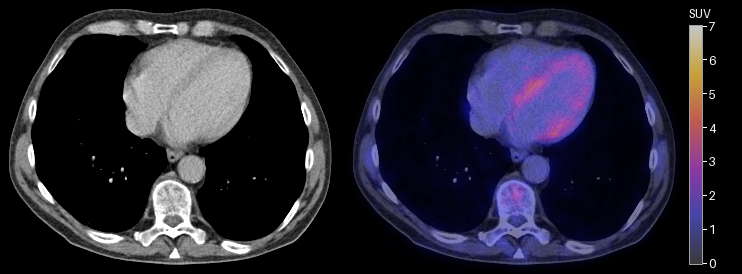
18F-FDG PET/CT, transverse slice; CT on the left, PET fused with CT on the right.
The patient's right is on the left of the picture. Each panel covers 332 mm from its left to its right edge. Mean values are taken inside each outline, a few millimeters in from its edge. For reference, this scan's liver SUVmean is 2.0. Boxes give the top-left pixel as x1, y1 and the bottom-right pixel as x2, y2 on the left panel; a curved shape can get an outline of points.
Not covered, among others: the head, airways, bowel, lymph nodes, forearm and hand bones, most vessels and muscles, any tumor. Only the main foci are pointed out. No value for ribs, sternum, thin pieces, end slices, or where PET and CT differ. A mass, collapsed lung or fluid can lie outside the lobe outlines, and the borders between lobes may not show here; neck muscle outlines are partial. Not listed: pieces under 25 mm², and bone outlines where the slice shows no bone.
The slice passes through the chest.
Outlined structures:
Left lower lobe: x1=198 y1=91 x2=306 y2=240; SUVmean 0.2, well below the liver
Right lower lobe: x1=32 y1=85 x2=165 y2=230; SUVmean 0.3, well below the liver
Right middle lobe: x1=41 y1=34 x2=145 y2=96; SUVmean 0.2, well below the liver
Left upper lobe: outline 234,36 248,37 259,43 290,79 294,90 274,96 244,115 254,89 254,65; SUVmean 0.2, well below the liver
Myocardium: outline 224,48 236,48 248,56 253,67 253,89 239,121 223,135 204,138 200,133 222,124 234,112 243,93 246,70 240,57 223,56 193,90 177,100 174,107 170,106 169,99 175,88 204,60; SUVmean 2.5, above the liver
Left atrium: x1=166 y1=110 x2=199 y2=143; SUVmean 1.3, below the liver
Right atrium: x1=120 y1=71 x2=168 y2=135; SUVmean 1.2, below the liver
Left ventricle: x1=174 y1=56 x2=245 y2=132; SUVmean 1.8, similar to the liver
Right ventricle: x1=141 y1=39 x2=223 y2=98; SUVmean 1.3, below the liver
Aorta: x1=177 y1=156 x2=205 y2=183; SUVmean 1.1, below the liver
Inferior vena cava: x1=126 y1=117 x2=139 y2=135
Left deep back muscles: x1=180 y1=237 x2=219 y2=255; SUVmean 0.7
Right deep back muscles: x1=127 y1=237 x2=169 y2=255; SUVmean 1.1
Sternum: x1=152 y1=24 x2=180 y2=33
Vertebrae (parts of two levels): x1=140 y1=180 x2=205 y2=246 and x1=170 y1=248 x2=179 y2=256; SUVmean 1.6
Right ribs: x1=49 y1=53 x2=62 y2=73 and x1=29 y1=100 x2=36 y2=121 and x1=29 y1=145 x2=34 y2=166 and x1=38 y1=184 x2=52 y2=203 and x1=90 y1=233 x2=122 y2=243 and x1=134 y1=233 x2=140 y2=238
Left ribs: x1=271 y1=54 x2=288 y2=75 and x1=301 y1=104 x2=310 y2=126 and x1=306 y1=150 x2=313 y2=170 and x1=278 y1=202 x2=297 y2=230 and x1=221 y1=241 x2=248 y2=252